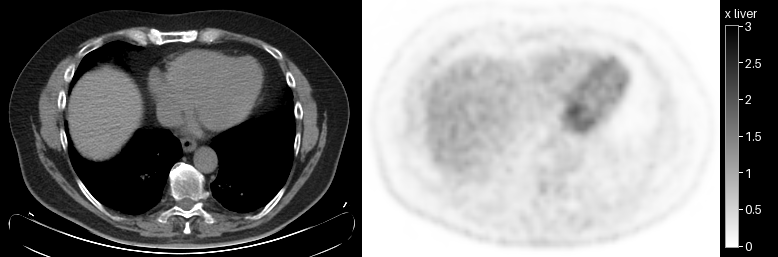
FDG PET/CT, axial slice; left: CT; right: PET, darker meaning more uptake.
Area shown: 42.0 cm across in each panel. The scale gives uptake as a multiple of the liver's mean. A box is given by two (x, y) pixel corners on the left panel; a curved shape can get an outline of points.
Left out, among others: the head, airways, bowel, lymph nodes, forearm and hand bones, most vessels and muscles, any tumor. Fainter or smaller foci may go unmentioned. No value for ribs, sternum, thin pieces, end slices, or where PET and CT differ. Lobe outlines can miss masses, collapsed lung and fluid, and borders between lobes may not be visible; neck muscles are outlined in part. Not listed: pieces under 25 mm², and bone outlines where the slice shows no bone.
Level of the lung bases and upper abdomen.
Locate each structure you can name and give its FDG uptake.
On this slice:
Liver: (68, 69)-(142, 159); here 0.9 times the whole liver's mean
Left lower lobe: (211, 120)-(293, 213); mean uptake 0.3 times the liver's
Right lower lobe: (68, 130)-(181, 214); mean uptake 0.4 times the liver's
Right middle lobe: outline (116, 41) (128, 43) (133, 47) (130, 49) (128, 46) (120, 46) (114, 51) (97, 56) (72, 82) (80, 62) (89, 52)
Left upper lobe: (255, 102)-(294, 145) and (286, 88)-(292, 99)
Myocardium: outline (244, 56) (253, 58) (262, 70) (263, 82) (258, 98) (248, 116) (239, 124) (224, 131) (211, 131) (195, 114) (194, 99) (216, 69) (234, 58); mean uptake 0.9 times the liver's
Right atrium: (148, 79)-(188, 119); mean uptake 0.6 times the liver's
Left ventricle: (200, 63)-(256, 123); mean uptake 1.2 times the liver's
Right ventricle: (163, 50)-(233, 103); mean uptake 0.7 times the liver's
Aorta: (193, 146)-(217, 173); mean uptake 0.6 times the liver's
Inferior vena cava: (157, 111)-(180, 125)
Left deep back muscles: (192, 219)-(230, 235); mean uptake 0.4 times the liver's
Right deep back muscles: (144, 218)-(182, 233); mean uptake 0.3 times the liver's
Sternum: (155, 32)-(193, 43)
Vertebrae (parts of three levels): (181, 164)-(191, 167) and (171, 166)-(202, 199) and (158, 205)-(212, 223) and (184, 223)-(189, 233); mean uptake 0.6 times the liver's
Right ribs: (79, 45)-(94, 55) and (65, 66)-(73, 80) and (58, 92)-(64, 108) and (61, 131)-(66, 148) and (78, 180)-(116, 218)
Left ribs: (265, 46)-(281, 58) and (286, 73)-(294, 87) and (295, 103)-(302, 118) and (294, 134)-(299, 153) and (246, 189)-(283, 219)